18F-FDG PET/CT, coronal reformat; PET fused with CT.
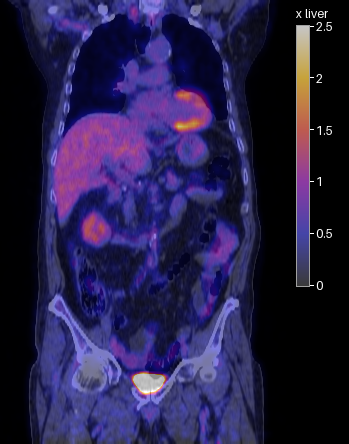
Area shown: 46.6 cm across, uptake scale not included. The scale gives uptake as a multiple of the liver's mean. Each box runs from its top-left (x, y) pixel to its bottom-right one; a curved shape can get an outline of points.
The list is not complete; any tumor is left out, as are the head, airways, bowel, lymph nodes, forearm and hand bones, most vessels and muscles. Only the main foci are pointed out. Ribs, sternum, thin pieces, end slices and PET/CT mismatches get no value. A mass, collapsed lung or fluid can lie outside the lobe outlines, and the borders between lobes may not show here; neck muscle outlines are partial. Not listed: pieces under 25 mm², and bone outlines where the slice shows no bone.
The plane lies in the middle of the trunk.
| Structure | Location | Uptake |
|---|---|---|
| bladder | (132, 372) to (164, 387) | peak above the display maximum of 2.5 x liver |
| right kidney | (81, 213) to (110, 246) | about 1.1 x liver |
| liver | (54, 113) to (151, 227) and (167, 138) to (176, 143) | here 1.0 times the whole liver's mean |
| lower lobe of the right lung | (65, 100) to (120, 130) | about 0.3 x liver |
| middle lobe of the right lung | (70, 78) to (124, 105) | about 0.3 x liver |
| upper lobe of the left lung | (163, 16) to (226, 118) | about 0.2 x liver |
| upper lobe of the right lung | (73, 16) to (139, 80) | about 0.2 x liver |
| pancreas | (124, 194) to (135, 221) and (166, 172) to (182, 190) | about 0.7 x liver |
| stomach with its contents | (177, 134) to (208, 168) | about 0.6 x liver |
| heart muscle | outline (181, 91) (189, 91) (190, 94) (196, 94) (208, 106) (212, 118) (208, 127) (205, 127) (204, 130) (191, 130) (190, 133) (180, 133) (179, 130) (169, 130) (166, 127) (166, 122) (169, 125) (176, 125) (177, 128) (190, 128) (191, 125) (199, 125) (200, 122) (204, 121) (205, 116) (202, 109) (192, 99) (174, 99) (175, 94) (180, 94) | about 1.1 x liver |
| left atrium | (136, 91) to (173, 121) | about 0.8 x liver |
| right atrium | (128, 109) to (154, 124) | about 0.7 x liver |
| left ventricle | (166, 100) to (204, 127) | about 0.9 x liver |
| aorta | (146, 41) to (170, 62) and (147, 231) to (156, 265) | about 0.6 x liver |
| left external iliac artery | (184, 344) to (187, 349) | - |
| right external iliac artery | (111, 338) to (116, 343) | - |
| left external iliac or femoral vein | (181, 347) to (186, 359) | - |
| right external iliac vein | (111, 344) to (116, 352) | - |
| IVC | (131, 119) to (148, 133) | about 0.8 x liver |
| portal or splenic vein | (102, 159) to (129, 180) and (158, 178) to (164, 183) | about 0.7 x liver |
| pulmonary artery | (136, 69) to (167, 83) | about 0.7 x liver |
| left gluteus medius | (234, 328) to (242, 346) | - |
| right gluteus medius | (41, 322) to (61, 374) | about 0.4 x liver |
| left gluteus minimus | (224, 316) to (236, 355) | about 0.3 x liver |
| right gluteus minimus | (57, 319) to (72, 371) | about 0.3 x liver |
| left iliopsoas muscle | outline (218, 310) (220, 310) (219, 318) (215, 322) (215, 327) (208, 338) (206, 346) (198, 355) (189, 355) (188, 347) (191, 338) (196, 334) (196, 331) (202, 331) (203, 328) (207, 327) and (202, 378) to (226, 402) | about 0.3 x liver |
| right iliopsoas muscle | (77, 319) to (109, 352) and (78, 397) to (92, 415) | about 0.4 x liver |
| left iliac bone, acetabulum and pubis | outline (230, 297) (232, 300) (237, 300) (237, 305) (225, 316) (218, 352) (212, 356) (212, 359) (202, 362) (193, 377) (189, 377) (188, 380) (173, 380) (171, 387) (168, 388) (161, 399) (158, 402) (152, 402) (151, 391) (154, 388) (160, 388) (161, 385) (165, 385) (183, 360) (193, 360) (194, 356) (203, 355) (210, 343) (210, 338) (224, 309) (226, 300) (229, 300) | about 0.4 x liver |
| right iliac bone and acetabulum | outline (56, 294) (59, 294) (67, 312) (77, 327) (83, 331) (85, 337) (98, 350) (107, 350) (113, 356) (121, 372) (116, 384) (109, 384) (108, 375) (101, 371) (100, 368) (95, 368) (94, 365) (81, 365) (78, 362) (77, 350) (75, 349) (69, 325) (61, 315) (56, 315) (55, 312) (51, 312) (48, 309) (49, 303) | about 0.5 x liver |
| right pubis | (131, 388) to (149, 409) | about 0.8 x liver |
| left clavicle | (191, 6) to (200, 15) | - |
| right clavicle | (99, 6) to (106, 15) | - |
| left femur | (199, 363) to (215, 384) | - |
| right femur | (72, 363) to (106, 393) | about 0.2 x liver |
| right humerus | (48, 6) to (56, 15) | - |
| vertebra | (124, 0) to (134, 2) and (139, 0) to (164, 12) | about 0.5 x liver |
| right ribs | (102, 16) to (113, 21) and (83, 31) to (91, 40) and (73, 50) to (78, 58) and (68, 66) to (74, 74) and (66, 84) to (71, 93) and (64, 103) to (68, 115) and (59, 122) to (63, 133) and (51, 150) to (56, 165) and (51, 191) to (55, 202) | - |
| left ribs | (189, 16) to (201, 27) and (213, 41) to (218, 52) and (222, 63) to (227, 71) and (224, 81) to (228, 90) and (226, 100) to (231, 112) and (229, 119) to (234, 130) and (237, 138) to (243, 149) and (243, 169) to (247, 183) | - |